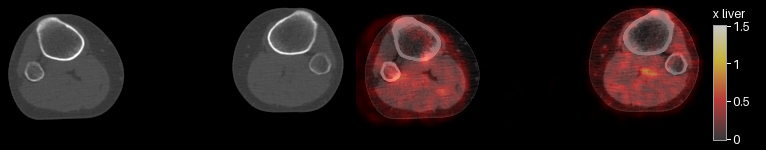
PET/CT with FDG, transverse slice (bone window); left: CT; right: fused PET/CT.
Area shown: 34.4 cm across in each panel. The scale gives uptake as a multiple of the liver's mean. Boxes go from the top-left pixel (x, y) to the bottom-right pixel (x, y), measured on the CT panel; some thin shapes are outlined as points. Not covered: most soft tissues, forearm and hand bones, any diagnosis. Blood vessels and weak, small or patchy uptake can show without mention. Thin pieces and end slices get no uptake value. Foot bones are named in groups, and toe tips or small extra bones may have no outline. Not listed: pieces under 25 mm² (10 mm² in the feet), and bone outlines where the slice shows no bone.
Lower legs.
Structures:
- Left fibula: (309, 54) to (331, 74); about 0.1 x liver
- Right fibula: (24, 62) to (43, 81); about 0.4 x liver
- Left tibia: (267, 10) to (317, 55); about 0.1 x liver
- Right tibia: (36, 16) to (84, 61); about 0.2 x liver